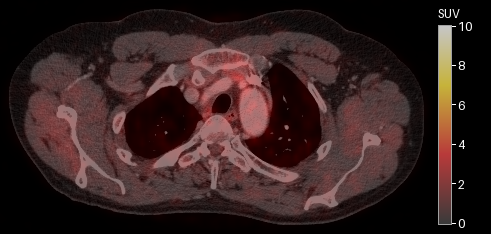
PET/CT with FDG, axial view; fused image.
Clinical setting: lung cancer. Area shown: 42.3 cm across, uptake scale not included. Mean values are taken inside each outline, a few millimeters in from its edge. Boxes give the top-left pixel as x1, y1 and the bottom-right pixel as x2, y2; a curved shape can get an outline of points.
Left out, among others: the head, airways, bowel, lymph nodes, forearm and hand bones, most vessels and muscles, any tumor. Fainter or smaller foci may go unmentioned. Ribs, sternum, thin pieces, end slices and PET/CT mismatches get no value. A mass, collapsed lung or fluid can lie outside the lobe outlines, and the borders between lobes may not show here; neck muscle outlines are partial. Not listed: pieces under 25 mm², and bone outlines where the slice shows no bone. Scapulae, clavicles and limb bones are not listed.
The slice passes through the chest.
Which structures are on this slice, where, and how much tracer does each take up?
[{"structure": "left upper lobe", "location": "x1=246 y1=65 x2=321 y2=167", "uptake": "SUVmean about 0.8"}, {"structure": "right upper lobe", "location": "x1=125 y1=86 x2=199 y2=158", "uptake": "SUVmean about 0.7"}, {"structure": "aorta", "location": "x1=239 y1=88 x2=267 y2=134", "uptake": "SUVmean about 1.8"}, {"structure": "left deep back muscles", "location": "x1=220 y1=165 x2=256 y2=190", "uptake": "SUVmean about 0.9"}, {"structure": "right deep back muscles", "location": "x1=173 y1=163 x2=209 y2=187", "uptake": "SUVmean about 0.8"}, {"structure": "sternum", "location": "x1=192 y1=48 x2=248 y2=72"}, {"structure": "vertebrae (parts of two levels)", "location": "x1=200 y1=115 x2=230 y2=136 and outline 205,140 212,142 205,145 209,153 206,154 200,151 199,158 196,161 182,167 179,160 183,155 195,151 and outline 223,140 227,140 232,150 241,155 249,166 249,170 243,171 227,156 222,156 225,146 220,142 and x1=211 y1=162 x2=218 y2=188"}, {"structure": "right ribs", "location": "x1=148 y1=65 x2=175 y2=93 and x1=113 y1=111 x2=124 y2=131 and outline 196,134 197,141 186,149 173,164 153,167 163,155 184,145 and x1=117 y1=149 x2=133 y2=164"}, {"structure": "left ribs", "location": "x1=308 y1=82 x2=326 y2=110 and outline 235,136 260,160 283,171 296,172 298,176 292,181 280,181 256,170 234,146 and x1=319 y1=140 x2=330 y2=159"}]